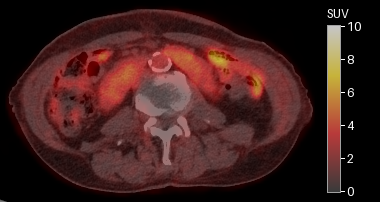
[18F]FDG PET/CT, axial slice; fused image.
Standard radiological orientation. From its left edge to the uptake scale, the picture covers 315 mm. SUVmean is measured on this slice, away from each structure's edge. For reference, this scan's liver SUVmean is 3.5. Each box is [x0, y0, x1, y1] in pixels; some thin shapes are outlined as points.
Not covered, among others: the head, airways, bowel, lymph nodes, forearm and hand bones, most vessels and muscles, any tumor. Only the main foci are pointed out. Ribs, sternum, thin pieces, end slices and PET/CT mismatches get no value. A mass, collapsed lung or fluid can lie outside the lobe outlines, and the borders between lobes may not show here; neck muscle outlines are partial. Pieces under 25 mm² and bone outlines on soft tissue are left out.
Abdomen.
On this slice:
- Right kidney: [100, 91, 114, 107]
- Aorta: [149, 52, 169, 70]; SUVmean 3.0, similar to the liver
- Inferior vena cava: [135, 71, 143, 79]
- Left deep back muscles: [173, 134, 232, 177]; SUVmean 1.1
- Right deep back muscles: [94, 141, 161, 182]; SUVmean 1.1
- Left psoas: [193, 92, 223, 123]; SUVmean 1.1
- Right psoas: [103, 106, 133, 135]; SUVmean 1.0
- Vertebrae (parts of two levels): [159, 74, 189, 94] and [136, 95, 160, 115] and [178, 117, 189, 135] and [145, 119, 154, 128] and outline 174,126 180,132 170,137 167,153 169,163 164,163 163,141 158,135 152,134 150,128 154,127 165,132
Further areas of uptake in the abdomen or pelvis: [210, 52, 226, 66] and [254, 78, 259, 92]; brightest of these: peak SUV 6.9 in this picture.